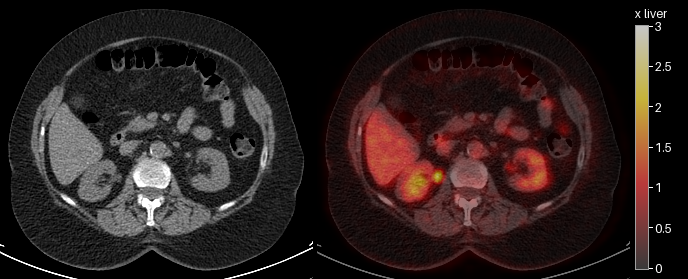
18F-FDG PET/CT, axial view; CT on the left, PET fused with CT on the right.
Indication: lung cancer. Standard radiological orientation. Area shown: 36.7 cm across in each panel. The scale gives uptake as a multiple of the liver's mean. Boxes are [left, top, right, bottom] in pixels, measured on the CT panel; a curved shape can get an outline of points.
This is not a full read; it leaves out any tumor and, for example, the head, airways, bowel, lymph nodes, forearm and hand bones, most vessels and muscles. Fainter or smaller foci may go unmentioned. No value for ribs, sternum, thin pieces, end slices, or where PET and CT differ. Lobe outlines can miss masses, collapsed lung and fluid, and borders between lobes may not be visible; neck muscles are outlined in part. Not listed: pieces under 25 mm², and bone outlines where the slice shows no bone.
The slice passes through the abdomen.
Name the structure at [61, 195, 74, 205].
Right rib.
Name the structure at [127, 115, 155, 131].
Pancreas, mean uptake 0.5 times the liver's.
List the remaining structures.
Vertebrae (parts of two levels): [134, 165, 169, 187] and [138, 195, 141, 201] and [142, 198, 159, 225]
Liver: [48, 104, 102, 184]; here 1.1 times the whole liver's mean
Aorta: [150, 141, 165, 157]; mean uptake 0.7 times the liver's
Right deep back muscles: [99, 205, 145, 234]; mean uptake 0.3 times the liver's
Inferior vena cava: [119, 140, 137, 154]
Left psoas: [172, 181, 178, 193]
Left ribs: [261, 148, 266, 167] and [219, 202, 233, 210]
Left deep back muscles: [156, 204, 205, 233]; mean uptake 0.3 times the liver's
Right kidney: [78, 160, 115, 201]; mean uptake 1.2 times the liver's
Left kidney: [191, 147, 229, 191]; mean uptake 1.2 times the liver's
Right psoas: [124, 176, 132, 193]
On PET there is increased uptake at [118, 173, 123, 179], in or next to the right kidney (peak uptake 2.4 times the liver's mean).